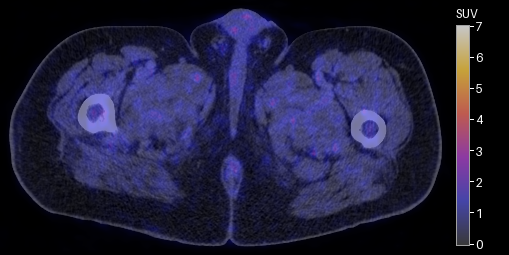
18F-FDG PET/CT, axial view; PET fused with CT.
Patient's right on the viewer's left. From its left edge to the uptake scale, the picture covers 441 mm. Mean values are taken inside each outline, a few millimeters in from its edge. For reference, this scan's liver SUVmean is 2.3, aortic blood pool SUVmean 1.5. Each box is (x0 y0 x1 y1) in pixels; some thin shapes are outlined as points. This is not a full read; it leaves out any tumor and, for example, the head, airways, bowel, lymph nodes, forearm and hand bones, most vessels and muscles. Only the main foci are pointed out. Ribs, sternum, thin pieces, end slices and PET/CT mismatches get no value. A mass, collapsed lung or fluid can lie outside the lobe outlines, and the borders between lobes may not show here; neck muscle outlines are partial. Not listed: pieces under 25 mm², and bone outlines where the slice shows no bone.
Level of the upper thighs, below the pelvic bones.
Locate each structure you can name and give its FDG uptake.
Anatomy and uptake:
Left gluteus maximus: (297 159 386 213); SUVmean 0.7
Right gluteus maximus: (70 147 173 198); SUVmean 0.8
Left femur: (351 110 385 147); SUVmean 1.1
Right femur: (78 94 119 133); SUVmean 1.3